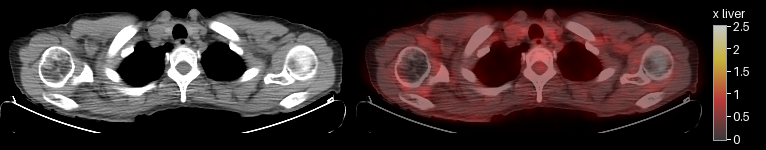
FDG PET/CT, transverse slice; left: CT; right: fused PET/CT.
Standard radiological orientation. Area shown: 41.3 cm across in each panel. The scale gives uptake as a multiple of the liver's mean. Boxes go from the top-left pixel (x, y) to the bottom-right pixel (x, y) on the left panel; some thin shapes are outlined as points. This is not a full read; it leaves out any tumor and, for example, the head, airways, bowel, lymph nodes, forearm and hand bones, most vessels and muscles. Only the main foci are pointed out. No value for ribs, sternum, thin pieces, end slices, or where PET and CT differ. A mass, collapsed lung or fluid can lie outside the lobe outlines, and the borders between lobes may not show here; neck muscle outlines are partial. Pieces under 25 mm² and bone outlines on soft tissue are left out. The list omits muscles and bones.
The slice passes through the thoracic inlet.
The upper lobe of the left lung is at (202, 43) to (243, 80), about 0.3 x liver. Upper lobe of the right lung (118, 43) to (171, 85): about 0.2 x liver. Left lobe of the thyroid at (181, 22) to (197, 35). Right lobe of the thyroid: (165, 21) to (179, 34).